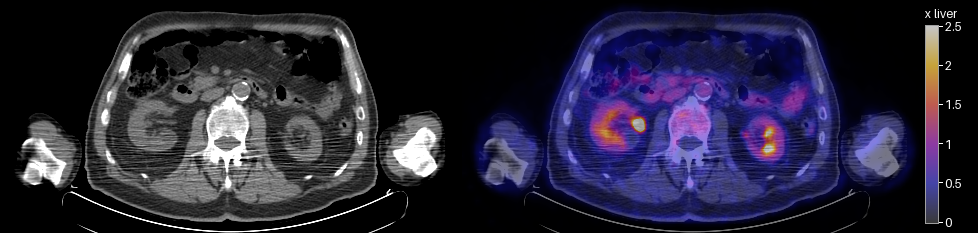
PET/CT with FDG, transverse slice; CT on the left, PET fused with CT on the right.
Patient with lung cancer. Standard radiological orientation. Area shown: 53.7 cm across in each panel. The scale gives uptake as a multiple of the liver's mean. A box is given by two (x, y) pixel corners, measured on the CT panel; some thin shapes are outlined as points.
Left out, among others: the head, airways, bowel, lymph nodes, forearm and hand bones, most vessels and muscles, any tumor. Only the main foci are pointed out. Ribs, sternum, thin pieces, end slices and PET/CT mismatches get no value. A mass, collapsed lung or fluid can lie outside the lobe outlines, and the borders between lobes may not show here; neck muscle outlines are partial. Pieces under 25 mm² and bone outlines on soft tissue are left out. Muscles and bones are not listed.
Abdomen.
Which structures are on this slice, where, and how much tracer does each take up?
Left kidney, (285, 117)-(322, 161), mean uptake 1.2 times the liver's. Right kidney (128, 100)-(177, 151): mean uptake 1.1 times the liver's. Pancreas at (193, 76)-(217, 88). The aorta is at (232, 82)-(250, 99), mean uptake 0.8 times the liver's. Inferior vena cava at (201, 88)-(223, 101).
On PET there is increased uptake at (301, 144)-(311, 153) and (303, 129)-(309, 136), in or next to the left kidney (brightest of these: peak over 2.5 x liver, where the scale ends). On PET there is increased uptake at (170, 118)-(182, 131), in or next to the right kidney (peak over 2.5 x liver, where the scale ends).